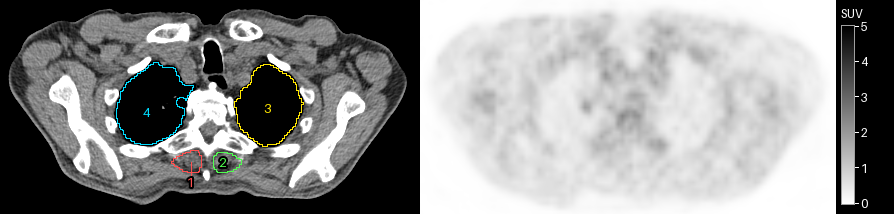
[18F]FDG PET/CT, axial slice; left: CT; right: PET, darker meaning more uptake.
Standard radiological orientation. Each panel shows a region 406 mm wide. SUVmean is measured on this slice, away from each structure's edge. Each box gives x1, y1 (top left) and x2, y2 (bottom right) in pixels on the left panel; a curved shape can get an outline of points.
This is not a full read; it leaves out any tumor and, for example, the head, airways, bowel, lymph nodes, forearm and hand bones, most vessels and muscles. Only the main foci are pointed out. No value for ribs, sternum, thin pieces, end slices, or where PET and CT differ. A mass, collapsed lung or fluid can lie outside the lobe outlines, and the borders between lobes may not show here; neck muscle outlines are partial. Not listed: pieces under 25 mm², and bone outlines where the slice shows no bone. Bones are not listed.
Chest.
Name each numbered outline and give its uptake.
1: right paraspinal muscles, mean SUV 0.9
2: left paraspinal muscles, mean SUV 0.8
3: upper lobe of the left lung, mean SUV 0.5
4: upper lobe of the right lung, mean SUV 0.5
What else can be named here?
Left lobe of the thyroid: x1=219 y1=39 x2=225 y2=48
Right lobe of the thyroid: x1=198 y1=35 x2=212 y2=46